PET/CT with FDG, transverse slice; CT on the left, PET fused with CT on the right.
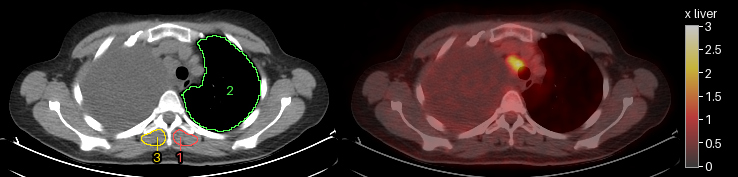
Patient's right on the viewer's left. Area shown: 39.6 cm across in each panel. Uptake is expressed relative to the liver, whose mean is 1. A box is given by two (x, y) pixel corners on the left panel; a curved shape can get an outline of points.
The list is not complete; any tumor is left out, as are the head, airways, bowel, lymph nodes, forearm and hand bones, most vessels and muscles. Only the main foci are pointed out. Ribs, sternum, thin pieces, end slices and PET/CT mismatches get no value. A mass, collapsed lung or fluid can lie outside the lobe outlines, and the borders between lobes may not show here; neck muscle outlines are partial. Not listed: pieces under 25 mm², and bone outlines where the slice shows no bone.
Thoracic level.
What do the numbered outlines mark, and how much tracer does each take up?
1: left paraspinal muscles, about 0.3 x liver
2: upper lobe of the left lung, about 0.2 x liver
3: right paraspinal muscles, about 0.4 x liver
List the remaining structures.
Left scapula: outline (287, 97) (290, 99) (289, 103) (279, 117) (258, 136) (254, 146) (233, 146) (237, 140) (256, 134) (272, 122) (281, 109) (281, 100)
Right scapula: outline (51, 101) (58, 102) (60, 114) (70, 126) (84, 134) (104, 138) (109, 146) (95, 145) (83, 149) (78, 135) (61, 120) (55, 110) (50, 108)
Sternum: (147, 23)-(190, 41)
Vertebrae (parts of two levels): (158, 91)-(180, 112) and (144, 116)-(165, 133) and (171, 116)-(193, 133) and (161, 126)-(175, 144); about 0.8 x liver
Right ribs: (94, 37)-(112, 59) and (75, 86)-(81, 104) and outline (157, 108) (158, 113) (140, 132) (117, 137) (146, 120) and (85, 117)-(101, 130)
Left ribs: (228, 35)-(241, 49) and (261, 76)-(265, 98) and (241, 110)-(258, 128) and (181, 113)-(223, 137)
A focus of increased uptake lies in the chest, near the midline, at (165, 55)-(182, 71); up to 2.6 x liver.